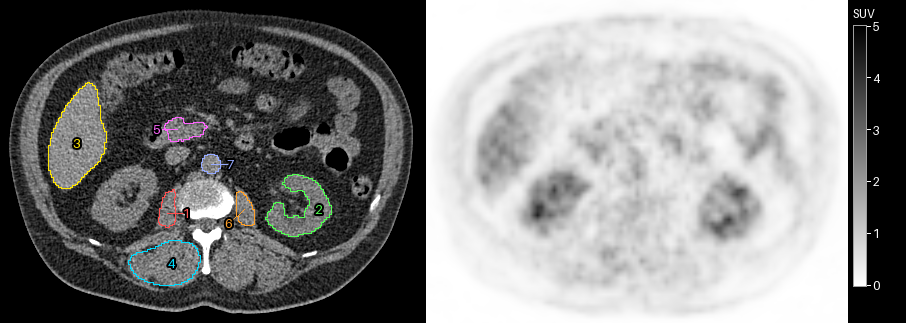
PET/CT with FDG, transverse slice; left: CT; right: PET, darker meaning more uptake.
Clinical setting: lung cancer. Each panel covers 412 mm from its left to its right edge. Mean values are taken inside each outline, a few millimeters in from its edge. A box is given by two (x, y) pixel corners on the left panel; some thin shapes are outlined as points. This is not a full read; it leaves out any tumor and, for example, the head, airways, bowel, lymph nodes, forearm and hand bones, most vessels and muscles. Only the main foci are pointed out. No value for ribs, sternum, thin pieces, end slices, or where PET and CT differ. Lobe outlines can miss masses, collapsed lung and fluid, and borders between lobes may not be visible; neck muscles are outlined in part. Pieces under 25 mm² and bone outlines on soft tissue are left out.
Abdomen.
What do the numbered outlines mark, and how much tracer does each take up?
1: right psoas muscle, mean SUV 0.8
2: left kidney, mean SUV 2.3
3: liver, mean SUV 1.8
4: right paraspinal muscles, mean SUV 1.0
5: pancreas, mean SUV 1.2
6: left psoas muscle, mean SUV 0.7
7: aorta, mean SUV 1.5
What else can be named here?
Right kidney: (91, 166)-(157, 230); mean SUV 2.2
IVC: (165, 146)-(189, 164); mean SUV 1.4
Left paraspinal muscles: (213, 239)-(284, 287); mean SUV 0.8
Vertebra: outline (222, 194) (227, 194) (232, 198) (231, 210) (224, 216) (192, 217) (184, 213) (184, 209) (195, 214) (220, 208) (224, 202) and outline (198, 229) (204, 234) (220, 229) (220, 236) (212, 240) (207, 251) (207, 268) (209, 269) (207, 273) (202, 271) (204, 267) (202, 245) (193, 238) (193, 234)
Left ribs: (370, 195)-(380, 210) and (305, 250)-(317, 255)